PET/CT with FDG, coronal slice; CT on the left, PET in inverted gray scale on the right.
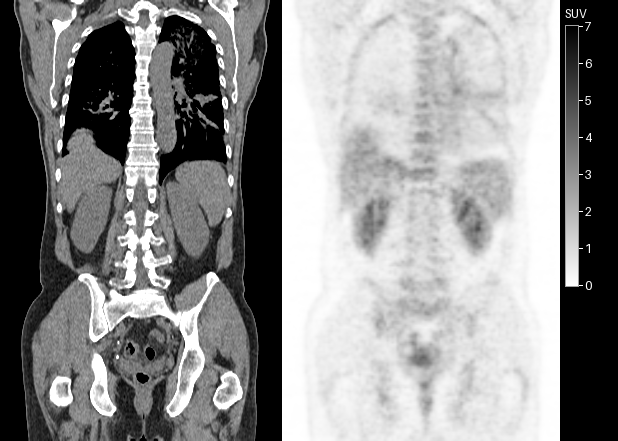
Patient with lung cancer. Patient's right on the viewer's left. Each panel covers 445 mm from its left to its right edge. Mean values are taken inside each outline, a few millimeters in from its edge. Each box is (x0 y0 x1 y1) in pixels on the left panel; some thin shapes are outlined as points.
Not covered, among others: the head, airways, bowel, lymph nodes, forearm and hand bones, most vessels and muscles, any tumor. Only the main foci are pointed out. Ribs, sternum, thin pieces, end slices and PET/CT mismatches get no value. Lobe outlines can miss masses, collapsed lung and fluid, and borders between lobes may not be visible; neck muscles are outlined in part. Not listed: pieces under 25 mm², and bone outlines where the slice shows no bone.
The plane lies in the back part of the trunk.
On this slice:
Left kidney: (166 182 208 254); SUVmean 3.0, above the liver
Right kidney: (70 186 111 250); SUVmean 2.9, above the liver
Liver: (59 129 121 211); SUVmean 2.2
Left lower lobe: (160 169 168 179)
Right lower lobe: (62 69 135 162); SUVmean 0.9, below the liver
Left upper lobe: (160 17 189 38)
Right upper lobe: (70 23 135 89); SUVmean 0.6, well below the liver
Spleen: (175 161 228 226); SUVmean 2.1, similar to the liver
Aorta: (150 43 176 153); SUVmean 1.7, below the liver
Left deep back muscles: (152 0 159 3)
Right deep back muscles: (117 0 133 7); SUVmean 1.4
Left gluteus maximus: (221 430 224 438)
Right gluteus maximus: (35 342 46 367) and (63 426 76 440); SUVmean 0.5
Left gluteus medius: (202 281 245 369); SUVmean 0.6
Right gluteus medius: (40 280 86 374); SUVmean 0.5
Left gluteus minimus: (204 343 215 365)
Left iliacus: (178 285 202 307); SUVmean 0.7
Right psoas: (110 223 118 235) and (117 199 121 211)
Left hip bone: outline 209,272 213,272 218,280 214,283 212,290 205,298 196,315 198,346 204,358 202,369 191,387 190,397 182,407 182,410 175,416 169,416 166,412 166,405 177,389 178,366 185,350 185,338 180,331 181,313 193,308 203,296; SUVmean 1.2
Right ilium: (78 272 107 341); SUVmean 1.5
Right hip bone: (89 353 114 416); SUVmean 1.4
Sacrum: (103 289 177 329); SUVmean 1.9
Right clavicle: (70 0 81 3)
Left femur: (213 372 241 408); SUVmean 0.4
Right femur: (49 375 71 406); SUVmean 0.3
Left scapula: outline 208,0 236,0 232,9 234,40 237,51 235,102 232,100 232,94 235,89 233,77 236,56 232,32 224,17 215,8 211,7; SUVmean 1.1
Right scapula: outline 74,6 75,16 70,19 66,29 60,32 55,43 53,85 51,90 55,104 52,106 49,93 53,82 55,40 52,23 54,17 58,17 62,21 68,19; SUVmean 1.1
Vertebrae (parts of 17 levels): (131 0 156 12) and (119 8 137 22) and (148 9 163 29) and (134 28 155 44) and (136 45 153 59) and (136 58 149 72) and (136 71 147 85) and (134 84 149 98) and (129 101 151 113) and (130 114 152 128) and (128 131 155 145) and (126 148 157 164) and (125 167 156 185) and (126 188 133 200) and (148 188 155 202) and (124 210 133 224) and (145 210 157 224) and (117 229 136 249) and (140 229 163 249) and (143 250 170 267) and (114 251 135 269) and (148 266 169 288) and (109 268 135 288) and (136 287 157 292); SUVmean 2.1
Right ribs: (81 26 90 37) and (126 26 133 33) and (71 43 79 52) and (68 58 74 67) and (65 75 70 87) and (62 94 67 106) and (60 114 64 127) and (57 141 61 153) and (56 169 59 181) and (57 203 60 211)
Left ribs: (164 9 200 23) and (156 26 160 33) and (208 30 214 38) and (216 45 222 53) and (218 58 223 68) and (219 77 224 87) and (222 98 226 110) and (224 120 228 130) and (225 146 231 157) and (229 175 232 185) and (227 208 231 217)
Increased uptake in or close to the left kidney lies at (178 201 187 217) and (192 221 198 232); brightest of these: peak SUV 4.9 in this picture. On PET there is increased uptake at (85 206 88 213) and (97 221 99 224), in or next to the right kidney (highest among them: peak SUV 4.4 in this picture).
There is also increased uptake at (137 357 143 359) (peak SUV 4.3 in this picture).